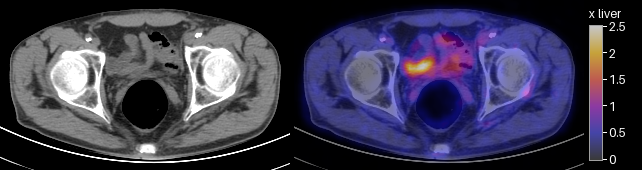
[18F]FDG PET/CT, axial slice; left: CT; right: fused PET/CT.
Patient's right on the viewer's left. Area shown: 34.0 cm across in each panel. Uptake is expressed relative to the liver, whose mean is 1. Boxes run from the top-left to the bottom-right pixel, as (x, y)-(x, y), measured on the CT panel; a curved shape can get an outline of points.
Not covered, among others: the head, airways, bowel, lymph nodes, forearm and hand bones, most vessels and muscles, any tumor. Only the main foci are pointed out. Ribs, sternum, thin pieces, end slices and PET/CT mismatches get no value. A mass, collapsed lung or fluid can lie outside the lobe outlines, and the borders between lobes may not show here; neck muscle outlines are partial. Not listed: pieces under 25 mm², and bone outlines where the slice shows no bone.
Pelvic level.
Left external iliac or femoral artery at (194, 29)-(202, 37). Right external iliac or femoral artery at (85, 34)-(91, 41). Left external iliac or femoral vein: (184, 32)-(194, 45). The right external iliac or femoral vein is at (92, 38)-(100, 46). The left gluteus maximus is at outline (267, 97) (267, 112) (252, 127) (193, 145) (178, 146) (174, 143) (213, 119) (244, 111) (252, 103), about 0.4 x liver. Right gluteus maximus, outline (25, 98) (45, 109) (65, 111) (117, 138) (122, 144) (117, 148) (104, 146) (48, 128) (27, 113) (24, 107), about 0.3 x liver. Left gluteus medius (248, 50)-(273, 103): about 0.4 x liver. The right gluteus medius is at (12, 49)-(37, 99), about 0.3 x liver. Left gluteus minimus at (240, 45)-(255, 91). Right gluteus minimus at (35, 52)-(53, 95). Left iliopsoas muscle, (198, 26)-(238, 46), about 0.4 x liver. Right iliopsoas muscle, (51, 28)-(87, 49), about 0.4 x liver. The left pelvic bone around the acetabulum is at (185, 46)-(234, 119), about 0.3 x liver. The right pelvic bone around the acetabulum is at (59, 50)-(105, 118), about 0.2 x liver. Coccyx or lowest sacrum at (140, 145)-(155, 153). Left femur (203, 56)-(239, 91): about 0.2 x liver. The right femur is at (50, 58)-(87, 94), about 0.1 x liver.
There is also increased uptake at (114, 61)-(136, 70) (peak above the display maximum of 2.5 x liver).